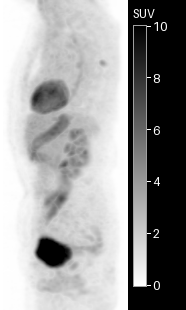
FDG PET of the trunk, maximum intensity projection, lateral view, front of the body on the left, shoulders to thighs, in inverted gray scale.
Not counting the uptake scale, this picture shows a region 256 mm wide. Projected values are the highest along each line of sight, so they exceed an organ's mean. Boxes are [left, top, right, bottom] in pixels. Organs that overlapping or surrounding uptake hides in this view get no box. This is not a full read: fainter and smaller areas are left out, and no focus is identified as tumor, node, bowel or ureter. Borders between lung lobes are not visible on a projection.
[{"structure": "heart", "location": "[26, 65, 81, 117]", "uptake": "peak SUV 8.7 in this picture"}, {"structure": "stomach", "location": "[26, 111, 74, 171]", "uptake": "peak SUV 6.4 in this picture"}, {"structure": "urinary bladder", "location": "[33, 234, 76, 273]", "uptake": "peak above SUV 10, the top of the scale"}, {"structure": "kidney region", "location": "[51, 122, 89, 187]", "uptake": "peak SUV 6.6 in this picture"}]
A focus of increased uptake lies at the level of the abdomen, at [34, 156, 39, 162]; peak SUV 4.6 in this picture.
Further increased uptake at [44, 189, 67, 219] (peak SUV 7.0 in this picture) lies outside the named organs, though on this projection it may overlap them.